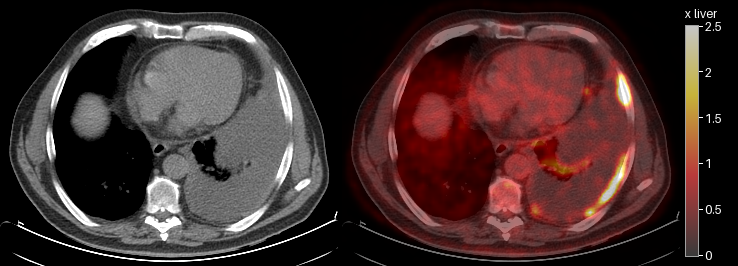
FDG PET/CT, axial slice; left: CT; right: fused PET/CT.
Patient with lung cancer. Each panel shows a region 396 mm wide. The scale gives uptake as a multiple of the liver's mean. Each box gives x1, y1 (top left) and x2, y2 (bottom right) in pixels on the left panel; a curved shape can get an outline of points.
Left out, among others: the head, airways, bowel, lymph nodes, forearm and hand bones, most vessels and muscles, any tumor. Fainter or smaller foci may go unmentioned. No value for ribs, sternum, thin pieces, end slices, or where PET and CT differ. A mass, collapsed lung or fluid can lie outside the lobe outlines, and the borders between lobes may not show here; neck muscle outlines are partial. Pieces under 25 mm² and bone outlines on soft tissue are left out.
Level of the lung bases and upper abdomen.
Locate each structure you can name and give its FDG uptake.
| Structure | Location | Uptake |
|---|---|---|
| liver | x1=75 y1=97 x2=105 y2=128 | - |
| right lower lobe | x1=53 y1=119 x2=150 y2=219 | mean uptake 0.4 times the liver's |
| right middle lobe | x1=55 y1=37 x2=129 y2=118 | mean uptake 0.4 times the liver's |
| myocardium | outline 219,55 232,56 240,63 244,73 243,89 236,108 225,121 213,126 203,126 202,122 221,113 233,97 238,79 236,67 228,61 218,62 179,103 176,94 200,65 | mean uptake 0.6 times the liver's |
| left atrium | x1=162 y1=107 x2=198 y2=135 | mean uptake 0.6 times the liver's |
| right atrium | x1=125 y1=74 x2=172 y2=121 | mean uptake 0.7 times the liver's |
| left ventricle | x1=180 y1=62 x2=237 y2=122 | mean uptake 0.6 times the liver's |
| right ventricle | x1=147 y1=45 x2=218 y2=96 | mean uptake 0.6 times the liver's |
| aorta | x1=162 y1=154 x2=191 y2=178 | mean uptake 0.7 times the liver's |
| left deep back muscles | x1=169 y1=228 x2=208 y2=241 | mean uptake 0.4 times the liver's |
| right deep back muscles | x1=120 y1=226 x2=157 y2=239 | mean uptake 0.3 times the liver's |
| left scapula | x1=296 y1=179 x2=309 y2=190 | - |
| sternum | x1=153 y1=24 x2=183 y2=37 | - |
| vertebrae (parts of two levels) | x1=148 y1=179 x2=177 y2=213 and x1=145 y1=219 x2=179 y2=231 and x1=161 y1=233 x2=166 y2=239 | mean uptake 0.8 times the liver's |
| right ribs | x1=51 y1=70 x2=66 y2=109 and x1=47 y1=131 x2=55 y2=159 and outline 59,187 71,203 97,226 83,223 70,211 57,191 56,188 | - |
| left ribs | x1=277 y1=73 x2=291 y2=121 and x1=276 y1=148 x2=291 y2=185 and outline 262,209 257,219 245,228 236,231 226,229 | - |
Focal uptake at the edge of a left rib, at x1=275 y1=75 x2=288 y2=105: peak above 2.5 times the liver's mean, the top of the scale. An area of increased uptake lies in the lower chest or upper abdomen, left of the midline, next to a left rib, covering x1=255 y1=156 x2=283 y2=205; peak above 2.5 times the liver's mean, the top of the scale. A focus of increased uptake lies in the lower chest or upper abdomen, left of the midline, next to a left rib, at x1=243 y1=208 x2=252 y2=216; peak above 2.5 times the liver's mean, the top of the scale.